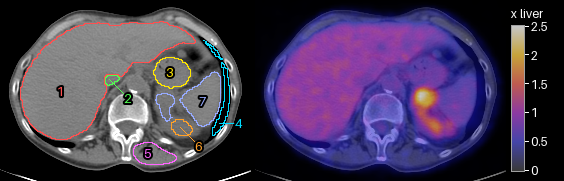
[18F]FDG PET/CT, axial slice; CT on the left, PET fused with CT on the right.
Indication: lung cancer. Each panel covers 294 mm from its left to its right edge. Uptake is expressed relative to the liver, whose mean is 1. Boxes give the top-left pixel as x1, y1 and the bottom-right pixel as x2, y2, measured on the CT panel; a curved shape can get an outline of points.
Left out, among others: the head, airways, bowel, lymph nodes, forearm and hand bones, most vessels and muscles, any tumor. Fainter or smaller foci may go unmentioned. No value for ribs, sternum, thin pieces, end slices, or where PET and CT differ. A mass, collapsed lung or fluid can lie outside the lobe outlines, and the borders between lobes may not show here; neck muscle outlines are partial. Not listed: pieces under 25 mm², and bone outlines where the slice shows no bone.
Lower chest and upper abdomen.
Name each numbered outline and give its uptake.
1: liver, mean uptake on this slice 1.0 times the whole liver's mean
2: inferior vena cava
3: stomach, mean uptake 0.8 times the liver's; within 1 cm of its outline or inside it: peak uptake 2.5 times the liver's mean
4: left lower lobe
5: left deep back muscles, mean uptake 0.3 times the liver's
6: left kidney
7: spleen, mean uptake 0.7 times the liver's away from the focus
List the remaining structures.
Right lower lobe: x1=52 y1=142 x2=72 y2=147
Aorta: x1=127 y1=75 x2=146 y2=90; mean uptake 0.7 times the liver's
Right deep back muscles: x1=76 y1=143 x2=119 y2=162; mean uptake 0.4 times the liver's
Vertebrae (parts of two levels): x1=108 y1=94 x2=147 y2=138 and x1=136 y1=129 x2=142 y2=137 and x1=113 y1=134 x2=138 y2=160
Right ribs: x1=21 y1=58 x2=29 y2=68 and x1=13 y1=81 x2=18 y2=94 and x1=22 y1=119 x2=31 y2=132 and x1=84 y1=136 x2=93 y2=140 and x1=59 y1=148 x2=69 y2=153
Left ribs: x1=224 y1=60 x2=232 y2=71 and x1=231 y1=85 x2=235 y2=99 and x1=216 y1=125 x2=226 y2=138 and x1=159 y1=138 x2=171 y2=143 and x1=184 y1=150 x2=195 y2=157
A focus of increased uptake lies in the spleen, at x1=162 y1=97 x2=173 y2=103; peak uptake 2.4 times the liver's mean.